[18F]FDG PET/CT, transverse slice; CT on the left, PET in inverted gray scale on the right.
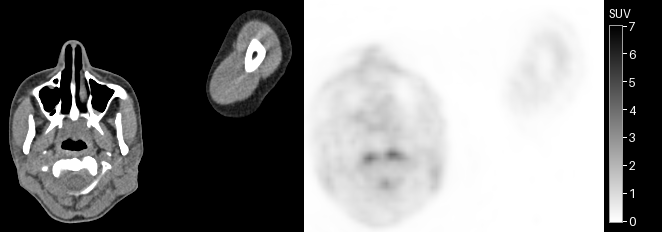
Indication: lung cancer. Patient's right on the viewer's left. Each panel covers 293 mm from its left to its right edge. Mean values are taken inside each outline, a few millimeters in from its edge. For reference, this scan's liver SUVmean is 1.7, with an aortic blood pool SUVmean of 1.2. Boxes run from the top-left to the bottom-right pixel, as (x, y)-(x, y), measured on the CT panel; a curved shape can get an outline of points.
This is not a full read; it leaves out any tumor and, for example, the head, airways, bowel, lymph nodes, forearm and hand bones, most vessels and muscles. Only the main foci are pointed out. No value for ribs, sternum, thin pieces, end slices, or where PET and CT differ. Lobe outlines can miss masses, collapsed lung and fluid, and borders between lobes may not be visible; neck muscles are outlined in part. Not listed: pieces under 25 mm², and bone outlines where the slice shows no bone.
Level of the upper cervical spine.
Left humerus, (245, 38)-(264, 72), mean SUV 0.8. The cervical vertebrae (parts of two levels) are at (84, 157)-(95, 174) and (64, 158)-(83, 170) and (53, 160)-(63, 176) and (102, 161)-(111, 170) and (84, 184)-(94, 193).
Focal uptake at the level of the upper neck, left of the midline, next to the spine, at (81, 150)-(98, 159): SUV up to 4.0 here. Focal uptake at the level of the upper neck, near the midline, next to the spine, at (60, 153)-(73, 160): SUV up to 3.9 here. Uptake next to a vertebra can come from degenerative change or muscle, though infection, inflammation or a tumor can look alike.